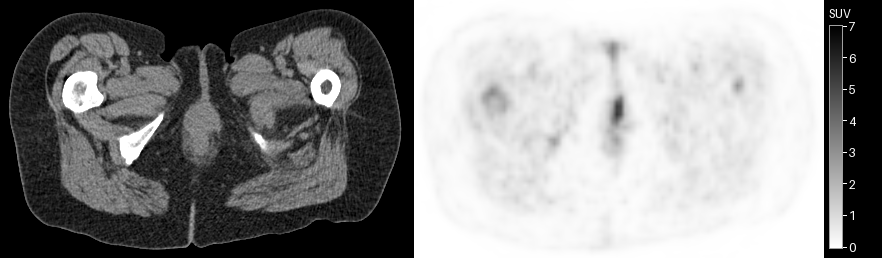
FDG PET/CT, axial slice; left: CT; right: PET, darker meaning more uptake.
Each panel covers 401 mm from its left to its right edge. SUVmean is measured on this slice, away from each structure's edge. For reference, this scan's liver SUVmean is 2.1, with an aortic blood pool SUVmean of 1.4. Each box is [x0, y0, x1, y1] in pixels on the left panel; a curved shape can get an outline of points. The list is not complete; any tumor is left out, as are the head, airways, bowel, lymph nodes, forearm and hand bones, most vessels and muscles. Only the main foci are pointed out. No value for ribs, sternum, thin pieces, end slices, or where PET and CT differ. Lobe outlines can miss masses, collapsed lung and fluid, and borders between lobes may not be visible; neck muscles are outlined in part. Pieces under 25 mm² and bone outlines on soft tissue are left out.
Pelvic level.
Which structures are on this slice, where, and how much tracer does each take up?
Anatomy and uptake:
Left gluteus maximus: [234, 131, 343, 210]; SUVmean 0.6
Right gluteus maximus: [58, 127, 165, 213]; SUVmean 0.6
Left ischium: [254, 132, 265, 148]
Right inferior pubic (ischiopubic) ramus and ischium: outline 160,114 159,125 137,157 127,163 121,154 120,138 140,131; SUVmean 1.3
Left femur: [311, 69, 340, 107]; SUVmean 1.2
Right femur: [62, 71, 102, 113]; SUVmean 1.7
There is increased uptake outside the named organs at [200, 101, 207, 120] (peak SUV 5.4 in this picture).